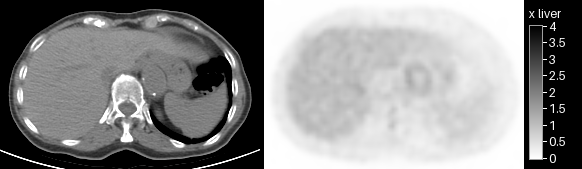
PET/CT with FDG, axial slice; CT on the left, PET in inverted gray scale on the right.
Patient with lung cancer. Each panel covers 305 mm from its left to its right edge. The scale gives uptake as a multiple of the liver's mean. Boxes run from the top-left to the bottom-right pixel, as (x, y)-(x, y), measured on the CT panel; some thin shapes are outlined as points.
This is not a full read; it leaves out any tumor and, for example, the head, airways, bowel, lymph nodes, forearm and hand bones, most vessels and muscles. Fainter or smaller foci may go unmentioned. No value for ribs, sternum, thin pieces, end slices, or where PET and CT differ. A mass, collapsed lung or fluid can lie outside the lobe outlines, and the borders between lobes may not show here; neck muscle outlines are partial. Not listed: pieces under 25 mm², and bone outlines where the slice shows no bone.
Lower chest and upper abdomen.
| Structure | Location | Uptake |
|---|---|---|
| liver | (24, 27)-(170, 138) | here 1.0 times the whole liver's mean |
| lower lobe of the left lung | outline (151, 115) (162, 126) (190, 140) (203, 139) (209, 136) (206, 139) (184, 143) (158, 129) and (221, 59)-(232, 108) and (211, 115)-(226, 135) | - |
| spleen | (165, 90)-(225, 136) | about 0.7 x liver |
| stomach with its contents | (169, 64)-(191, 91) | about 0.8 x liver |
| aorta | (142, 66)-(165, 94) | about 0.9 x liver |
| left paraspinal muscles | (132, 126)-(169, 150) | about 0.3 x liver |
| right paraspinal muscles | (85, 125)-(121, 147) | about 0.4 x liver |
| vertebrae (parts of two levels) | (106, 76)-(143, 126) and (121, 123)-(131, 141) | about 0.7 x liver |
| right ribs | (31, 38)-(42, 50) and (20, 66)-(25, 78) and (18, 89)-(22, 103) and (99, 109)-(110, 123) and (24, 118)-(36, 132) and (63, 141)-(78, 144) | - |
| left ribs | (225, 52)-(234, 66) and (232, 80)-(236, 95) and (228, 106)-(235, 120) and (145, 111)-(151, 123) and (205, 134)-(219, 145) and (170, 140)-(183, 146) | - |